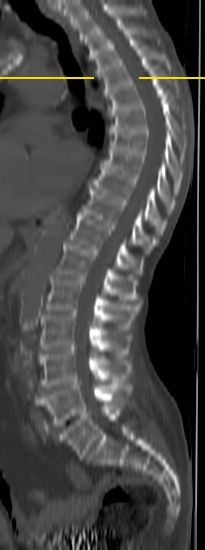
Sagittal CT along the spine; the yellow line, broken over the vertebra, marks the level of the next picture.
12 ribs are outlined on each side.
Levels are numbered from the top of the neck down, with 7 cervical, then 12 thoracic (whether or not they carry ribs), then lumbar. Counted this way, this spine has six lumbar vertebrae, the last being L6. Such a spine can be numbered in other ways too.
The line crosses the T5 vertebral body.
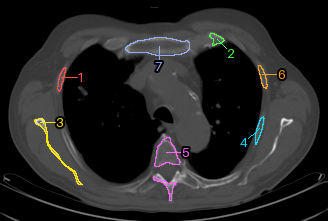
Axial CT, bone window.
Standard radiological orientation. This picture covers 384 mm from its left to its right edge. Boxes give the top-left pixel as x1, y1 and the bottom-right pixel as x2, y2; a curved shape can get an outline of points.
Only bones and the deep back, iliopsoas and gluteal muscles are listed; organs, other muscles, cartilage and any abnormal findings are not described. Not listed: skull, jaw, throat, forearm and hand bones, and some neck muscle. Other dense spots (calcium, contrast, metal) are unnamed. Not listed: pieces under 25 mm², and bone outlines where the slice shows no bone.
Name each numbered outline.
1: right rib
2: left rib
3: right scapula
4: left rib
5: T5 vertebra
6: left rib
7: sternum
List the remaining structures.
Part of T6: x1=171 y1=171 x2=198 y2=188 and x1=140 y1=184 x2=153 y2=192 and x1=155 y1=174 x2=163 y2=179
Left scapula: outline 283,117 292,121 281,130 274,150 248,172 244,184 239,184 247,171 270,152 279,131 280,120
Left deep back muscles: x1=174 y1=185 x2=198 y2=199
Right deep back muscles: x1=142 y1=185 x2=166 y2=200
Right ribs: x1=79 y1=39 x2=95 y2=51 and x1=62 y1=130 x2=83 y2=168 and x1=126 y1=184 x2=135 y2=191
Left ribs: x1=231 y1=39 x2=245 y2=50 and outline 182,163 190,172 207,180 221,179 236,172 238,175 223,184 202,187 184,171